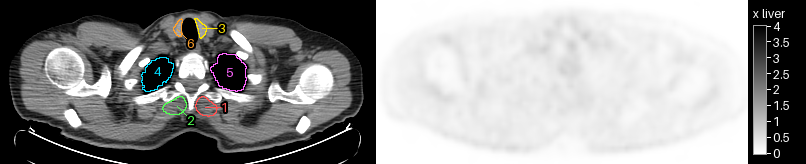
PET/CT with FDG, transverse slice; left: CT; right: PET, darker meaning more uptake.
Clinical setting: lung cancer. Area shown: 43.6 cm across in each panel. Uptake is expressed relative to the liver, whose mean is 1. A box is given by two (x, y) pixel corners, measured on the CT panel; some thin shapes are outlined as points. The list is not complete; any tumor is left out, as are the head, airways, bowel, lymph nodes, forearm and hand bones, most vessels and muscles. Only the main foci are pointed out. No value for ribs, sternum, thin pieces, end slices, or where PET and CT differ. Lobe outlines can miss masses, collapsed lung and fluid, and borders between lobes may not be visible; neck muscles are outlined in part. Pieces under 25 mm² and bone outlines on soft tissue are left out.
Level of the thoracic inlet.
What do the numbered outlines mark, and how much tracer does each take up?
1: left deep back muscles, mean uptake 0.4 times the liver's
2: right deep back muscles, mean uptake 0.3 times the liver's
3: left thyroid lobe
4: right upper lobe
5: left upper lobe
6: right thyroid lobe
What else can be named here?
Left clavicle: (232, 32)-(251, 51)
Right clavicle: (120, 49)-(138, 76)
Left humerus: (298, 64)-(332, 101); mean uptake 0.1 times the liver's
Right humerus: (45, 48)-(83, 90); mean uptake 0.1 times the liver's
Left scapula: outline (274, 84) (284, 89) (298, 86) (313, 101) (307, 111) (310, 123) (304, 131) (297, 130) (300, 110) (294, 103) (269, 98) (269, 88); mean uptake 0.3 times the liver's
Right scapula: (64, 73)-(110, 126); mean uptake 0.3 times the liver's
Vertebrae (parts of three levels): (185, 54)-(200, 59) and (179, 59)-(204, 78) and (176, 83)-(183, 91) and (199, 84)-(206, 89) and (183, 87)-(206, 109) and (163, 91)-(178, 101) and (206, 92)-(220, 101); mean uptake 0.6 times the liver's
Right ribs: (138, 58)-(149, 66) and (122, 79)-(137, 88) and (135, 88)-(167, 103)
Left ribs: (237, 48)-(249, 59) and (247, 73)-(262, 84) and (217, 90)-(249, 101)